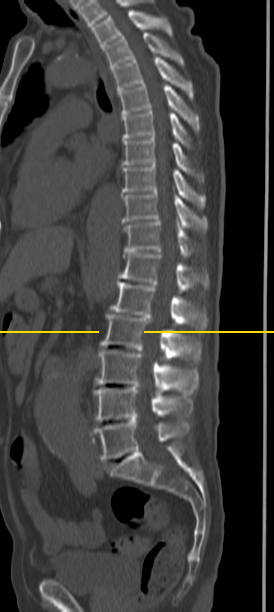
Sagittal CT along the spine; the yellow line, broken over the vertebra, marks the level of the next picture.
The slice is at L2.
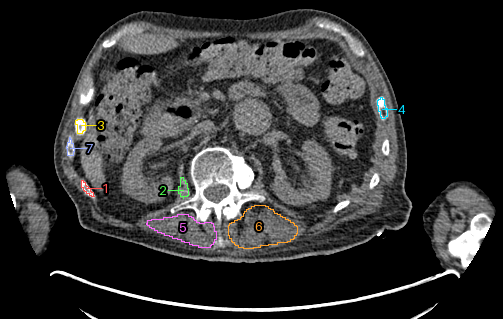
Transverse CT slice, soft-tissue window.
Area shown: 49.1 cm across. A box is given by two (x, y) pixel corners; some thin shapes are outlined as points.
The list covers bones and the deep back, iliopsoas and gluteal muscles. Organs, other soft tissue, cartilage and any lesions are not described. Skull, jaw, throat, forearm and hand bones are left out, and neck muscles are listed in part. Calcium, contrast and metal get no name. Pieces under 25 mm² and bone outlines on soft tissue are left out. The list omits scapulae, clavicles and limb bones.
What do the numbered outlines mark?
1: right rib 11
2: right psoas muscle
3: right rib 9
4: left rib 8
5: right paraspinal muscles
6: left paraspinal muscles
7: right rib 10
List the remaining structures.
Part of L1: (224, 208)-(234, 218) and (203, 209)-(210, 219)
L2: (171, 148)-(262, 221)
Left rib 9: (383, 140)-(388, 153)
Left rib 10: (371, 174)-(377, 187)
Left rib 11: (335, 200)-(348, 210)
Right rib 8: (81, 89)-(91, 102)
Left psoas muscle: (254, 172)-(262, 190)